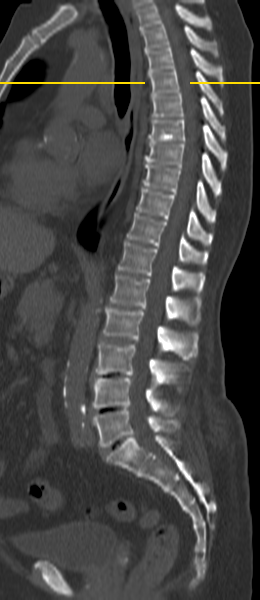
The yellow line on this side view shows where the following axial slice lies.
Level: T5.
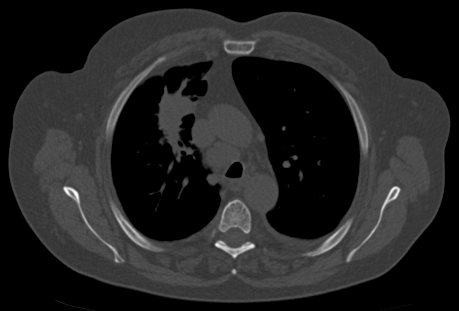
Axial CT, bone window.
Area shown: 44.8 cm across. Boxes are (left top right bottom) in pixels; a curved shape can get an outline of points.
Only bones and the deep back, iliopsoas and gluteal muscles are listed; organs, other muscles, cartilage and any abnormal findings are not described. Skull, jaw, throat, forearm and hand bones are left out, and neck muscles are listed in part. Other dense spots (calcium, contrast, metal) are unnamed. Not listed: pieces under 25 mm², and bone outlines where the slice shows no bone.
[{"structure": "T5 vertebra", "location": "(219 199 251 232) and (215 241 254 257)"}, {"structure": "left 4th rib", "location": "outline 336,81 354,99 363,119 368,138 366,155 362,152 361,139 349,101"}, {"structure": "left 5th rib", "location": "outline 349,219 351,219 351,223 348,229 334,246 320,254 304,255 304,253 317,250"}, {"structure": "right 4th rib", "location": "outline 159,58 164,58 138,81 127,96 114,128 107,137 105,132 108,118 119,96 133,79"}, {"structure": "right 5th rib", "location": "outline 111,202 121,217 142,238 153,246 163,249 153,251 144,248 128,237 111,208"}, {"structure": "sternum", "location": "(224 40 254 54)"}, {"structure": "left scapula", "location": "outline 394,186 400,190 397,197 385,206 373,233 347,261 348,254 361,243 376,224 382,204 389,190"}, {"structure": "right scapula", "location": "outline 65,186 78,192 80,205 88,223 116,250 123,261 117,262 113,251 88,227 76,202 65,193 63,189"}, {"structure": "left deep back muscles", "location": "(239 252 283 275)"}, {"structure": "right deep back muscles", "location": "(181 250 229 275)"}]